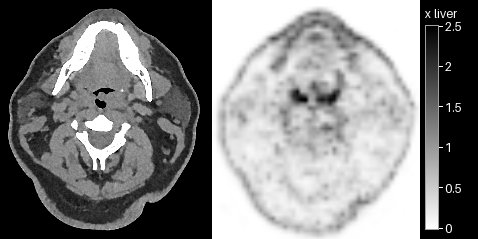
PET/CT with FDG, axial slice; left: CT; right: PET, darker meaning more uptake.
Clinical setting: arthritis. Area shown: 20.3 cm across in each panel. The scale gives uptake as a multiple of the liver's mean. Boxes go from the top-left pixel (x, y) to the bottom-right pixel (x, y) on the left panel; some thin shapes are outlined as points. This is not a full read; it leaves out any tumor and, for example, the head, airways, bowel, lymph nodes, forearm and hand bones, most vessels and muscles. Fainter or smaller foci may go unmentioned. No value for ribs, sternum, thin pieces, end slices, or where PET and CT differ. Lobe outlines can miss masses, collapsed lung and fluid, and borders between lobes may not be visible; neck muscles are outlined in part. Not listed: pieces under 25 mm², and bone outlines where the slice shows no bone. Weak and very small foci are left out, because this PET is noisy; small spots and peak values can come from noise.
Level of the upper cervical spine.
Structures:
- Cervical vertebra: (89, 115) to (111, 131) and (124, 123) to (131, 129) and outline (77, 135) (86, 135) (89, 145) (98, 152) (108, 147) (118, 135) (122, 136) (125, 143) (108, 156) (105, 169) (101, 169) (101, 160) (97, 155) (94, 158) (96, 168) (93, 168) (89, 153) (77, 139)
Focal uptake at the level of the upper neck, right of the midline, in front of the spine, at (78, 88) to (96, 103): peak above 2.5 times the liver's mean, the top of the scale. There is a focus of increased uptake at the level of the upper neck, left of the midline, in front of the spine (peak uptake 2.4 times the liver's mean), at (99, 83) to (128, 106).